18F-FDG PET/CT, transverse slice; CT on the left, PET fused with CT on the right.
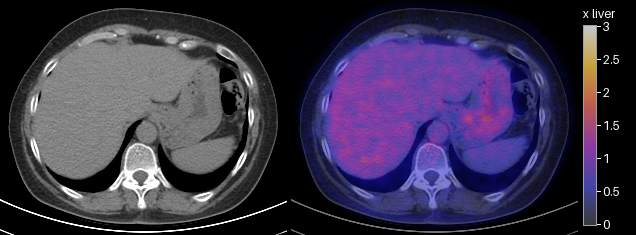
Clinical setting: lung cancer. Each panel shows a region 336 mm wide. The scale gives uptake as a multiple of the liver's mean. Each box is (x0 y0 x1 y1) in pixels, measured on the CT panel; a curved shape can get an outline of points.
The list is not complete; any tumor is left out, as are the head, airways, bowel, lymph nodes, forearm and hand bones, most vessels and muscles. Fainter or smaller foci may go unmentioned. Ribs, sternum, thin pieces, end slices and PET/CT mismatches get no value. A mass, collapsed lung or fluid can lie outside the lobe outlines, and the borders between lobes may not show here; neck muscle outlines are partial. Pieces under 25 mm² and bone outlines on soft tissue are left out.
Level of the lung bases and upper abdomen.
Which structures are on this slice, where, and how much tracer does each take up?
Liver, (36 42 202 177), mean uptake on this slice 1.0 times the whole liver's mean. Left lower lobe, outline 246,119 248,125 244,146 230,171 217,185 204,190 186,191 179,189 165,177 159,158 159,146 167,161 182,172 197,176 212,173 235,155 241,144, mean uptake 0.3 times the liver's. Right lower lobe at outline 136,122 130,139 123,147 117,176 104,189 72,189 58,181 50,172 76,181 102,172 118,154 127,131. The spleen is at (172 137 231 171), mean uptake 0.7 times the liver's. Stomach (153 63 222 148): mean uptake 1.0 times the liver's. Aorta, (136 121 157 143), mean uptake 0.9 times the liver's. Inferior vena cava at (126 110 130 114). Left deep back muscles, (146 190 190 210), mean uptake 0.3 times the liver's. Right deep back muscles, (87 191 136 209), mean uptake 0.4 times the liver's. The vertebrae (parts of two levels) are at (123 143 158 184) and outline 129,184 140,187 148,184 156,184 156,186 145,191 143,195 144,207 138,205 139,197 137,193 124,185, mean uptake 0.7 times the liver's. Right ribs at (44 60 56 73) and (31 96 36 112) and (31 139 39 160) and (109 171 125 189) and (61 186 81 198). Left ribs at (219 48 234 59) and (244 73 252 86) and (248 109 252 125) and (233 152 246 173) and (155 168 168 186) and (193 192 212 200).